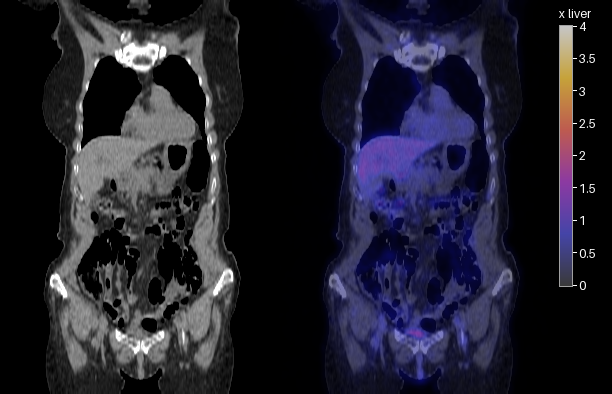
FDG PET/CT, coronal reformat; left: CT; right: fused PET/CT.
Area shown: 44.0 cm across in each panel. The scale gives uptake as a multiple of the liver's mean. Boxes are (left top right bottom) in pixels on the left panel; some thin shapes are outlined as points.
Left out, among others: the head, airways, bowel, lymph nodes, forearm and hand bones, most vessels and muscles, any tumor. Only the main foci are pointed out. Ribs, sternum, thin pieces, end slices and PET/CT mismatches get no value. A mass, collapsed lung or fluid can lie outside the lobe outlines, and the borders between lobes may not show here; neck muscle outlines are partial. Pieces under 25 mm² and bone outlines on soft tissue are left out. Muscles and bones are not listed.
The plane lies in the front part of the trunk.
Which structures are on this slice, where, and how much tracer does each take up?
| Structure | Location | Uptake |
|---|---|---|
| urinary bladder | (127 328 146 340) | peak uptake 1.4 times the liver's mean |
| gallbladder | (89 194 99 205) | - |
| liver | (78 134 155 202) | mean uptake on this slice 0.9 times the whole liver's mean |
| right middle lobe | (82 106 126 143) | mean uptake 0.2 times the liver's |
| left upper lobe | (154 56 206 140) | mean uptake 0.2 times the liver's |
| right upper lobe | (83 56 138 105) | mean uptake 0.2 times the liver's |
| pancreas | (127 169 153 193) | - |
| stomach | (154 144 191 193) and (117 169 135 190) | mean uptake 0.4 times the liver's |
| myocardium | outline 174,109 179,109 180,113 187,113 193,119 195,130 193,137 190,137 189,140 175,140 170,133 167,133 164,127 165,116 168,113 173,113 | - |
| right atrium | (122 106 137 130) | - |
| left ventricle | (172 116 191 137) | mean uptake 0.6 times the liver's |
| right ventricle | (133 94 174 140) | mean uptake 0.7 times the liver's |
| left external iliac or femoral artery | (175 316 187 343) | - |
| right femoral artery | (92 338 96 346) | - |
| right external iliac or femoral artery | (99 316 103 321) | - |
| left external iliac or femoral vein | (175 322 182 343) | - |
| right external iliac or femoral vein | (97 319 106 343) | - |
| pulmonary artery | (153 88 165 93) | - |